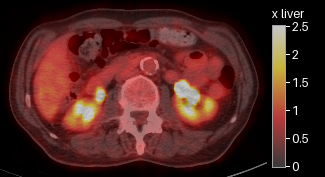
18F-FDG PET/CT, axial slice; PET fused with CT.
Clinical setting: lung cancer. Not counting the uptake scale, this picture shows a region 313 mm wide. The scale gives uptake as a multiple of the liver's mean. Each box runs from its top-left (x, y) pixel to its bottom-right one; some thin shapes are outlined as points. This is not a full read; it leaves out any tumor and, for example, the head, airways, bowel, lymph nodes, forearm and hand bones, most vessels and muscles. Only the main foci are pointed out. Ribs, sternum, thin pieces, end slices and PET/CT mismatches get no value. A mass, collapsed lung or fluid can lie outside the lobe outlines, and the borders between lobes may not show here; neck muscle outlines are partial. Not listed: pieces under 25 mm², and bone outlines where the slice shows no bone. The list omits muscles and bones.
Abdomen.
Anatomy and uptake:
Left kidney: (176, 95) to (217, 124); mean uptake 1.7 times the liver's
Right kidney: (63, 98) to (101, 129); mean uptake 1.6 times the liver's
Liver: (34, 36) to (69, 119); here 1.0 times the whole liver's mean
Aorta: (140, 57) to (157, 73); mean uptake 0.7 times the liver's
Inferior vena cava: (116, 67) to (134, 79)
Increased uptake in or close to the left kidney lies at (174, 81) to (198, 116) and (207, 102) to (210, 108); highest among them: peak above 2.5 times the liver's mean, the top of the scale. On PET there is increased uptake at (75, 103) to (93, 120) and (96, 90) to (104, 101), in or next to the right kidney (brightest of these: peak above 2.5 times the liver's mean, the top of the scale).